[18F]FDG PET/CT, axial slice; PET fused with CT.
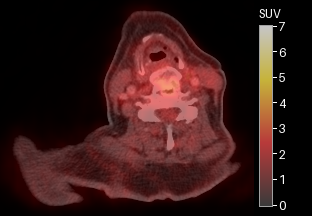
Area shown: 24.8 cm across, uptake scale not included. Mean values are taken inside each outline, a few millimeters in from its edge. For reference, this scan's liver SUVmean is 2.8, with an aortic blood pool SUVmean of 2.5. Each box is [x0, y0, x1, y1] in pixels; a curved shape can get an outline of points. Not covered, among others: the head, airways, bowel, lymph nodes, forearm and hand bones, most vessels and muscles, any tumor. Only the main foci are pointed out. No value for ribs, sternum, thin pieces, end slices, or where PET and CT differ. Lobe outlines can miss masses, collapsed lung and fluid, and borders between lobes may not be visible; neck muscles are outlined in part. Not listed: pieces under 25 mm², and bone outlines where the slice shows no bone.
Middle of the neck.
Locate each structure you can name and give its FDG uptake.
Left deep back muscles (part), [178, 130, 197, 152], SUVmean 1.4. The right deep back muscles (part) are at [139, 135, 160, 154], SUVmean 1.2. The cervical vertebrae (parts of three levels) are at [155, 82, 170, 89] and [136, 87, 197, 120] and [185, 107, 195, 118] and [144, 109, 152, 114] and [167, 129, 174, 149], SUVmean 2.1.